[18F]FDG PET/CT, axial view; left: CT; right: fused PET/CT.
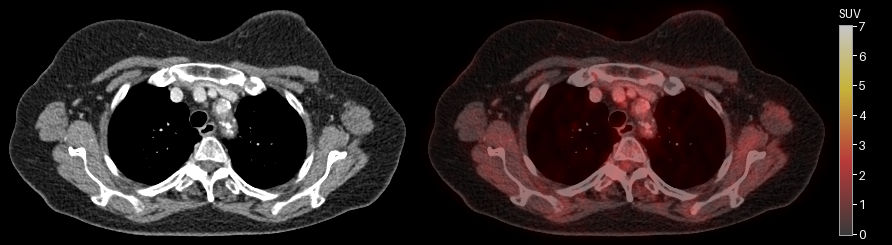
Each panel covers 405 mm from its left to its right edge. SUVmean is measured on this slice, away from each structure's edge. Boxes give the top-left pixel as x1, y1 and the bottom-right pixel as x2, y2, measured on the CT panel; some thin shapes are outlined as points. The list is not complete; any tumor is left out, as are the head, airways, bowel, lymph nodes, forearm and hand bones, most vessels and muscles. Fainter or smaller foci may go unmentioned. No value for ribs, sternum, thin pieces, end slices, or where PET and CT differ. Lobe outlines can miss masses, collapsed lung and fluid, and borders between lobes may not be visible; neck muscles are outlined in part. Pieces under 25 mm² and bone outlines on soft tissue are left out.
The slice passes through the chest.
Left upper lobe, x1=224 y1=92 x2=305 y2=186, SUVmean about 0.5. Right upper lobe x1=108 y1=84 x2=200 y2=183: SUVmean about 0.5. Left deep back muscles x1=213 y1=183 x2=237 y2=202: SUVmean about 1.1. Right deep back muscles, x1=175 y1=184 x2=203 y2=200, SUVmean about 0.8. Left scapula: outline 331,151 346,154 331,164 319,185 318,194 322,202 312,206 309,198 304,196 275,212 278,202 287,201 324,175. Right scapula at outline 69,148 83,148 89,172 108,189 132,195 134,203 118,195 113,195 104,205 95,202 93,198 101,193 100,186 87,173 83,159 70,154. The sternum is at x1=176 y1=63 x2=241 y2=83. The vertebrae (parts of two levels) are at x1=196 y1=138 x2=226 y2=162 and x1=176 y1=166 x2=204 y2=189 and x1=215 y1=169 x2=226 y2=176 and x1=193 y1=174 x2=221 y2=200 and x1=225 y1=180 x2=238 y2=193, SUVmean about 1.4. Right ribs at x1=149 y1=75 x2=162 y2=86 and x1=112 y1=86 x2=128 y2=109 and x1=105 y1=155 x2=117 y2=174 and outline 192,158 190,167 175,185 151,196 139,193 139,190 149,189 168,180. The left ribs are at x1=251 y1=80 x2=264 y2=94 and x1=286 y1=93 x2=303 y2=114 and x1=296 y1=155 x2=312 y2=182 and outline 228,160 232,170 246,184 275,196 261,199 241,190 227,171.